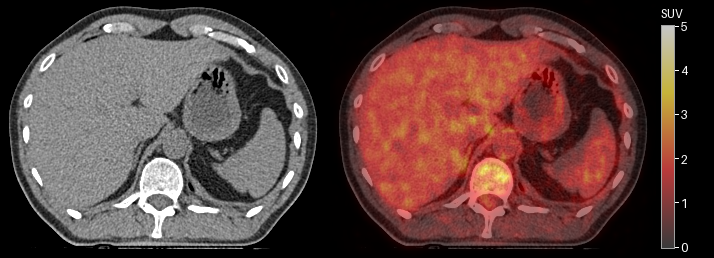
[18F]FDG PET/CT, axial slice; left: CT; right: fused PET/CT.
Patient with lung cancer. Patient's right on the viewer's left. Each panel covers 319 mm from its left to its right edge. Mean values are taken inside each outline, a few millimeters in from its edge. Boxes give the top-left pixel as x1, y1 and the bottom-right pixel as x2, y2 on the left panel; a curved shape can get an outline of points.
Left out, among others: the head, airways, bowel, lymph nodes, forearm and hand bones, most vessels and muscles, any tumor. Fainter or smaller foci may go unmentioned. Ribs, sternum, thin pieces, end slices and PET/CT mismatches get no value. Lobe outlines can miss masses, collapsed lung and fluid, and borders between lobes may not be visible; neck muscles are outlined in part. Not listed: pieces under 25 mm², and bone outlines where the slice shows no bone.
Abdomen.
[{"structure": "right adrenal gland", "location": "x1=132 y1=144 x2=143 y2=169"}, {"structure": "liver", "location": "x1=30 y1=36 x2=228 y2=206", "uptake": "SUVmean 2.0"}, {"structure": "spleen", "location": "x1=216 y1=109 x2=285 y2=197", "uptake": "SUVmean 1.5, below the liver"}, {"structure": "stomach", "location": "x1=182 y1=63 x2=240 y2=140", "uptake": "SUVmean 1.3, below the liver"}, {"structure": "aorta", "location": "x1=162 y1=135 x2=186 y2=157", "uptake": "SUVmean 1.6, below the liver"}, {"structure": "inferior vena cava", "location": "x1=138 y1=132 x2=148 y2=140"}, {"structure": "left deep back muscles", "location": "x1=165 y1=215 x2=251 y2=237", "uptake": "SUVmean 0.8"}, {"structure": "right deep back muscles", "location": "x1=76 y1=210 x2=152 y2=234", "uptake": "SUVmean 0.8"}, {"structure": "vertebra", "location": "x1=139 y1=159 x2=182 y2=237", "uptake": "SUVmean 2.6"}, {"structure": "right ribs", "location": "x1=41 y1=53 x2=54 y2=69 and x1=24 y1=95 x2=31 y2=106 and x1=24 y1=126 x2=27 y2=142 and x1=32 y1=169 x2=41 y2=185 and x1=115 y1=193 x2=137 y2=206 and x1=67 y1=209 x2=80 y2=217"}, {"structure": "left ribs", "location": "x1=239 y1=39 x2=252 y2=51 and x1=275 y1=64 x2=286 y2=82 and x1=295 y1=103 x2=301 y2=115 and x1=295 y1=132 x2=300 y2=146 and x1=282 y1=170 x2=292 y2=186 and x1=189 y1=205 x2=218 y2=212 and x1=247 y1=206 x2=261 y2=215"}]